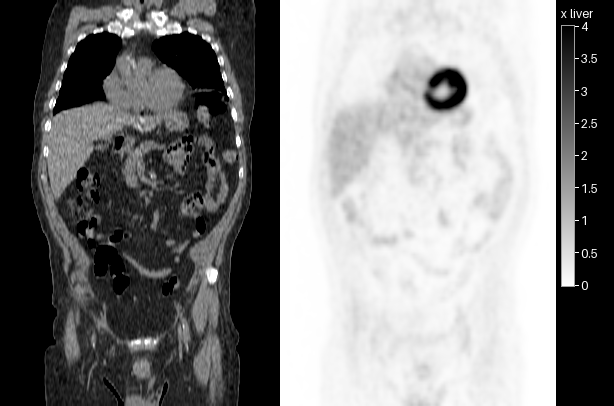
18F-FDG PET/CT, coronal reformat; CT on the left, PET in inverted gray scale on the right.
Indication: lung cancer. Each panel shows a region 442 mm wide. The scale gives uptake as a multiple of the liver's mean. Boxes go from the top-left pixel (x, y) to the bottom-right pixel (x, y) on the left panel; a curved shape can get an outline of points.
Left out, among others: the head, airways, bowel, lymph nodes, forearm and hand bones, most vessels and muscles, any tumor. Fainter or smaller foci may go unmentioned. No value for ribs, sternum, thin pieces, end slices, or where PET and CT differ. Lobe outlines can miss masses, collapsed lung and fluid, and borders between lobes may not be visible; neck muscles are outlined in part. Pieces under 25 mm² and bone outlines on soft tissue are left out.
The plane lies in the middle of the trunk.
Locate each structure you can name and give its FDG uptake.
Gallbladder at (97, 147) to (104, 149). Liver outline (93, 103) (107, 103) (108, 106) (115, 106) (116, 109) (122, 109) (123, 112) (127, 112) (128, 116) (164, 116) (164, 118) (151, 130) (137, 130) (131, 124) (126, 124) (125, 127) (122, 127) (121, 130) (115, 130) (110, 136) (97, 136) (96, 140) (92, 141) (93, 149) (86, 161) (82, 162) (80, 168) (77, 169) (75, 177) (66, 184) (65, 190) (62, 191) (58, 199) (54, 199) (50, 178) (48, 177) (48, 153) (50, 152) (48, 141) (50, 140) (54, 116) (57, 116) (58, 112) (62, 112) (63, 109) (80, 109) (81, 106) (92, 106): here 1.0 times the whole liver's mean. Right middle lobe (53, 72) to (107, 111): mean uptake 0.2 times the liver's. Left upper lobe, (153, 31) to (224, 90), mean uptake 0.2 times the liver's. Right upper lobe (66, 31) to (121, 71): mean uptake 0.2 times the liver's. Pancreas, outline (144, 141) (154, 141) (155, 144) (159, 144) (163, 149) (150, 149) (149, 152) (144, 152) (140, 156) (139, 161) (136, 162) (134, 172) (137, 178) (137, 186) (128, 186) (123, 174) (128, 150) (134, 150), mean uptake 0.7 times the liver's. The stomach is at (164, 109) to (189, 130), mean uptake 0.7 times the liver's. Myocardium, outline (157, 69) (172, 69) (181, 78) (183, 84) (181, 99) (170, 111) (149, 111) (141, 102) (141, 97) (145, 97) (152, 106) (168, 106) (176, 96) (177, 84) (169, 74) (162, 74) (153, 83) (149, 83) (147, 80) (148, 75) (151, 72) (156, 72), above 4 times the liver's mean, the top of the scale. The right atrium is at (102, 69) to (139, 108), mean uptake 0.8 times the liver's. Left ventricle, (141, 75) to (176, 105), mean uptake 2.4 times the liver's. Right ventricle at (133, 94) to (141, 105). Aorta: (116, 56) to (137, 86). Left external iliac or femoral artery: (181, 319) to (189, 339). The right femoral artery is at (92, 334) to (93, 346). Left femoral vein: (178, 328) to (182, 339). Portal and splenic vein at (104, 137) to (110, 140). The main pulmonary artery is at (138, 59) to (151, 74), mean uptake 0.7 times the liver's. Left iliopsoas (193, 284) to (211, 333): mean uptake 0.3 times the liver's. The left ilium is at (207, 269) to (216, 283). Left pubic bone near the pubic tubercle at (145, 340) to (149, 346). The right pubic bone near the pubic tubercle is at (134, 340) to (138, 343). Left clavicle, (152, 12) to (165, 27), mean uptake 0.6 times the liver's. Right clavicle at (119, 9) to (132, 24). Sternum: (124, 19) to (140, 36) and (146, 22) to (151, 27) and (157, 28) to (159, 33). Right ribs: (94, 28) to (99, 33) and (78, 34) to (84, 40) and (69, 47) to (74, 55) and (61, 62) to (66, 71) and (56, 81) to (60, 90) and (50, 100) to (54, 108) and (45, 122) to (50, 130) and (44, 147) to (47, 155). The left ribs are at (173, 25) to (179, 30) and (189, 28) to (195, 33) and (202, 34) to (209, 40) and (212, 44) to (217, 52) and (218, 56) to (222, 65) and (222, 72) to (226, 80) and (227, 87) to (232, 99) and (232, 109) to (236, 121) and (236, 137) to (240, 146) and (239, 169) to (242, 177).